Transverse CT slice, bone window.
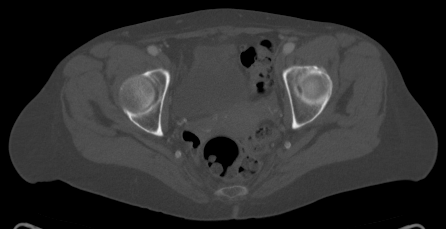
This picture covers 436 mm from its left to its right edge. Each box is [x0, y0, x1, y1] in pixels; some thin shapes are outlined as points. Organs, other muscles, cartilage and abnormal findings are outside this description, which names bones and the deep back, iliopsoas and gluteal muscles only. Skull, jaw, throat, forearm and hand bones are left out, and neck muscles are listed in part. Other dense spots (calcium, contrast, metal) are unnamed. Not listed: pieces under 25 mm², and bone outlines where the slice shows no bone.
Pelvis.
Labeled structures:
- Left ilium and acetabulum: [283, 65, 331, 128]
- Right ilium and acetabulum: [127, 68, 169, 136]
- Coccyx or lowest sacrum: [217, 186, 246, 197]
- Left femur: [309, 80, 318, 92]
- Right femur: [119, 74, 155, 110]
- Left gluteus maximus: outline 372,118 377,123 377,139 373,147 324,162 285,187 263,190 270,175 318,138
- Right gluteus maximus: outline 80,131 101,137 125,138 171,161 203,192 202,199 192,199 139,168 86,156 77,145
- Left gluteus medius: [335, 58, 380, 125]
- Right gluteus medius: [66, 80, 105, 133]
- Left gluteus minimus: outline 347,58 354,60 353,79 336,111 328,117 321,117 337,90 341,68
- Right gluteus minimus: outline 100,88 111,104 128,120 128,125 118,124 101,111 95,102 95,95
- Left iliopsoas: [292, 37, 339, 62]
- Right iliopsoas: [109, 46, 153, 68]